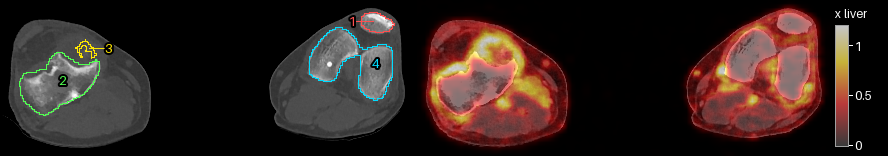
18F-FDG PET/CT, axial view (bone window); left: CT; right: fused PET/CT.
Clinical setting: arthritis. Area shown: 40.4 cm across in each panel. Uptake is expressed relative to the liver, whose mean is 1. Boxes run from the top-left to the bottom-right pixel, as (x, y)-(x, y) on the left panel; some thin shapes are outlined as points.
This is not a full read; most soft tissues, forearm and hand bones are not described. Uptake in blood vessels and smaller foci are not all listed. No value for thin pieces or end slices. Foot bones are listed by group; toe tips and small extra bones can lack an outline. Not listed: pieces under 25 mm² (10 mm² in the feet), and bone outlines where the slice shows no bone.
Level of the knees.
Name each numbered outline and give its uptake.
1: left patella, mean uptake 0.1 times the liver's
2: right tibia, mean uptake 0.1 times the liver's away from the focus
3: right femur
4: left femur, mean uptake 0.1 times the liver's
Focal uptake in the right knee region, next to the right tibia, at (52, 33)-(106, 74): peak above 1.2 times the liver's mean, the top of the scale. There is a focus of increased uptake at the edge of the right tibia (peak above 1.2 times the liver's mean, the top of the scale), at (19, 63)-(51, 78). A focus of increased uptake lies in the left knee region, next to the left femur, at (300, 64)-(308, 76); peak above 1.2 times the liver's mean, the top of the scale. Focal uptake in the right knee region, next to the right tibia, at (14, 90)-(20, 101): peak uptake 1.0 times the liver's mean. Focal uptake in the right knee region, next to the right tibia, at (98, 80)-(119, 93): peak uptake 0.9 times the liver's mean. A blood vessel, other physiologic uptake, inflammation or a lesion can look like this.